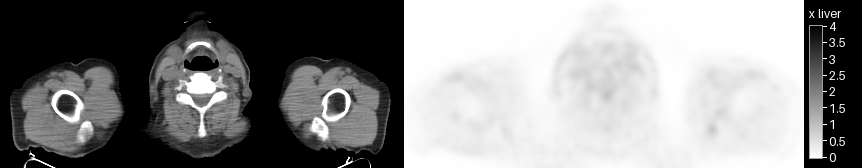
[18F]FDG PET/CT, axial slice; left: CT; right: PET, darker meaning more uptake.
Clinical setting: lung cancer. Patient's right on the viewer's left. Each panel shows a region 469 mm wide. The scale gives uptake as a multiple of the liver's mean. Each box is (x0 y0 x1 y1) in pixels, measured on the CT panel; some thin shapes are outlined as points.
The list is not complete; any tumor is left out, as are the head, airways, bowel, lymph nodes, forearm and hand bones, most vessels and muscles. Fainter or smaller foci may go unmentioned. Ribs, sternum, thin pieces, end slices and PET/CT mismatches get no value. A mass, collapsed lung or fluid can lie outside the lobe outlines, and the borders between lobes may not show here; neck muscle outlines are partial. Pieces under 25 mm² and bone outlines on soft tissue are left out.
Lower neck.
The left paraspinal muscles (part) are at (208 108 226 129), about 0.4 x liver. The right paraspinal muscles (part) are at (173 108 194 130), about 0.3 x liver. Left humerus (323 88 350 120): about 0.2 x liver. Right humerus, (51 89 82 121), about 0.2 x liver. Left scapula: (312 118 326 136). Right scapula: (82 122 90 127). Cervical vertebrae (parts of two levels), (176 74 227 93) and (201 92 226 108) and (177 93 192 102) and (183 101 206 117) and (199 120 204 135), about 0.7 x liver.